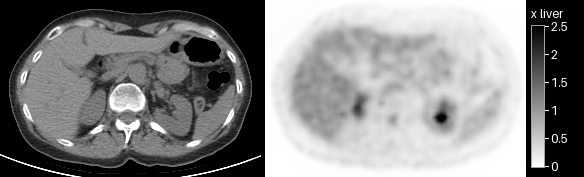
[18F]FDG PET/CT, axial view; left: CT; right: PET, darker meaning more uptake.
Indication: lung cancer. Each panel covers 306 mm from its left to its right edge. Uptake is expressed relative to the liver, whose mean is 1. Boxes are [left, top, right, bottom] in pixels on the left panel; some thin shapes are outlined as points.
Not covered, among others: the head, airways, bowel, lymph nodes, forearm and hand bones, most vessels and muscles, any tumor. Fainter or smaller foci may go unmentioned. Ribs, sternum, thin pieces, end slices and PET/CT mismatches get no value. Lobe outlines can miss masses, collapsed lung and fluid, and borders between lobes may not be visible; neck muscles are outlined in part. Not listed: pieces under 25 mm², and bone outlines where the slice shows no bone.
Abdominal level.
Anatomy and uptake:
Gallbladder: [68, 65, 87, 73]
Left kidney: [154, 95, 191, 135]; mean uptake 1.3 times the liver's
Right kidney: [82, 90, 105, 121]; mean uptake 1.5 times the liver's
Liver: [26, 28, 176, 137]; here 1.0 times the whole liver's mean
Pancreas: [157, 56, 172, 82]
Spleen: [193, 86, 233, 137]; mean uptake 0.7 times the liver's
Stomach: [166, 36, 223, 64] and [168, 67, 172, 77]; mean uptake 0.3 times the liver's
Aorta: [128, 64, 146, 84]; mean uptake 0.7 times the liver's
Inferior vena cava: [101, 64, 122, 80]
Left deep back muscles: [131, 130, 180, 155]; mean uptake 0.3 times the liver's
Right deep back muscles: [78, 132, 122, 155]; mean uptake 0.3 times the liver's
Vertebrae (parts of two levels): [109, 83, 144, 110] and [118, 123, 137, 146]
Right ribs: [33, 51, 40, 61] and [21, 72, 26, 83] and [23, 104, 31, 120] and [91, 125, 104, 133] and [58, 139, 72, 145]
Left ribs: [227, 51, 235, 61] and [236, 80, 242, 92] and [224, 109, 233, 124] and [149, 122, 166, 132] and [187, 140, 200, 146]
Increased uptake in or close to the left kidney lies at [171, 113, 181, 122]; peak over 2.5 x liver, where the scale ends.